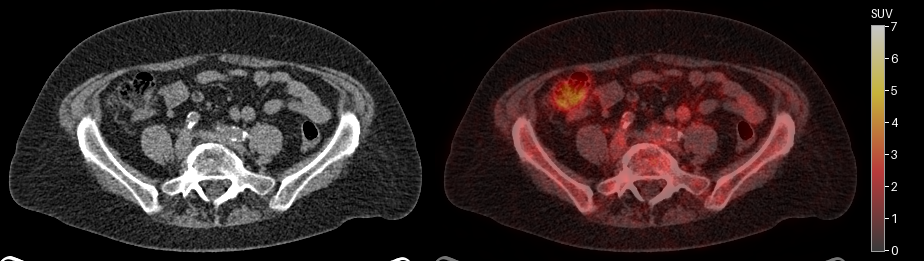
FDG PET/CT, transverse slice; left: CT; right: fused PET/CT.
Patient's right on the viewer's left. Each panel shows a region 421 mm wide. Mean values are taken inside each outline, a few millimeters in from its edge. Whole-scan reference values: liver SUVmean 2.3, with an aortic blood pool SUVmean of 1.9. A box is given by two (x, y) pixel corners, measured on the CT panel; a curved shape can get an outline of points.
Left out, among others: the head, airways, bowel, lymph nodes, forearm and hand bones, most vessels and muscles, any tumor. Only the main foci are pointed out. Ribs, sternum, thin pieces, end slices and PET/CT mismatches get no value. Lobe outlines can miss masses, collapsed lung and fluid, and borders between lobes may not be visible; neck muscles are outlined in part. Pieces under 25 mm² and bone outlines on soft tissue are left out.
Level of the iliac crests.
On this slice:
- Left iliac artery: (218, 126)-(248, 140)
- Right common iliac artery: (186, 112)-(199, 128)
- Left iliac vein: outline (200, 130) (225, 133) (236, 143) (243, 144) (246, 149) (238, 152) (231, 146) (207, 140) (198, 134)
- Right common iliac vein: (173, 130)-(189, 157); SUVmean 1.9, below the liver
- Left deep back muscles: (223, 201)-(266, 225); SUVmean 0.8
- Right deep back muscles: (164, 200)-(209, 226); SUVmean 0.7
- Left gluteus medius: (303, 159)-(346, 194); SUVmean 0.7
- Right gluteus medius: (86, 166)-(132, 200); SUVmean 0.7
- Left psoas: (249, 124)-(280, 158); SUVmean 1.0
- Left iliacus: (287, 152)-(317, 171)
- Right psoas: (143, 126)-(171, 162); SUVmean 1.0
- Right iliacus: (126, 164)-(146, 178)
- Left ilium: outline (347, 110) (359, 121) (357, 145) (313, 175) (288, 208) (283, 211) (273, 209) (270, 201) (283, 179) (303, 169) (329, 145) (340, 125) (341, 113); SUVmean 1.6
- Right ilium: outline (87, 113) (95, 119) (100, 137) (115, 160) (130, 175) (154, 187) (160, 206) (157, 211) (147, 212) (123, 183) (84, 155) (79, 146) (78, 124); SUVmean 1.7
- Sacrum: outline (226, 152) (237, 156) (249, 172) (274, 179) (274, 185) (265, 194) (258, 194) (246, 186) (217, 208) (213, 201) (232, 185) (228, 177) (200, 179) (197, 185) (208, 200) (204, 200) (194, 188) (185, 195) (182, 191) (175, 194) (163, 191) (164, 183) (183, 175) (190, 163) (201, 169) (210, 164) (220, 166) (226, 162) (224, 159) (229, 158); SUVmean 1.6
- Vertebra: (195, 144)-(226, 152)